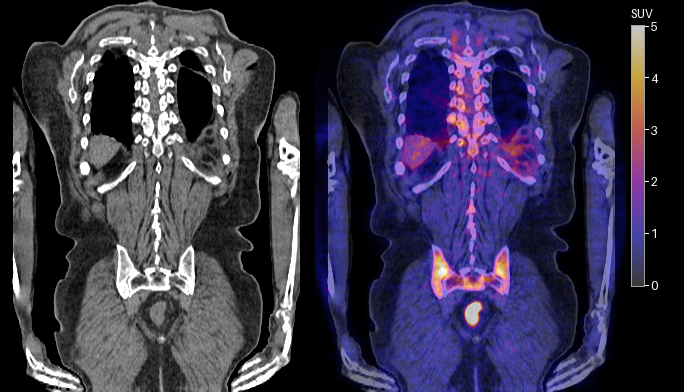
18F-FDG PET/CT, coronal view; left: CT; right: fused PET/CT.
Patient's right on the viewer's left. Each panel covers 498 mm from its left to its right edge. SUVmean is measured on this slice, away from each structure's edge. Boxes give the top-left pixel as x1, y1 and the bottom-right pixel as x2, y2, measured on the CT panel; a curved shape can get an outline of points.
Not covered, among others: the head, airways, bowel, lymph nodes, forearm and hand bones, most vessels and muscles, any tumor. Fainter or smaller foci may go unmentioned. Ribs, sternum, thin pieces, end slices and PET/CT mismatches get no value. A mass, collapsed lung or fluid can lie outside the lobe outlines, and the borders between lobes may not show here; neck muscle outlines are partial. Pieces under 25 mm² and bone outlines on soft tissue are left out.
The plane lies in the back part of the trunk.
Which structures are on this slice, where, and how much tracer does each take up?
[{"structure": "liver", "location": "x1=89 y1=135 x2=119 y2=168", "uptake": "mean SUV 2.2"}, {"structure": "lower lobe of the left lung", "location": "x1=177 y1=68 x2=211 y2=142", "uptake": "mean SUV 0.5"}, {"structure": "lower lobe of the right lung", "location": "x1=90 y1=56 x2=133 y2=145", "uptake": "mean SUV 1.0"}, {"structure": "upper lobe of the left lung", "location": "x1=180 y1=51 x2=203 y2=76"}, {"structure": "upper lobe of the right lung", "location": "x1=102 y1=53 x2=121 y2=61"}, {"structure": "left paraspinal muscles", "location": "x1=160 y1=159 x2=205 y2=267 and x1=155 y1=24 x2=173 y2=52", "uptake": "mean SUV 1.0"}, {"structure": "right paraspinal muscles", "location": "x1=110 y1=150 x2=154 y2=267 and x1=129 y1=23 x2=149 y2=53", "uptake": "mean SUV 1.0 away from the focus"}, {"structure": "left gluteus maximus", "location": "x1=173 y1=253 x2=234 y2=391", "uptake": "mean SUV 0.8"}, {"structure": "right gluteus maximus", "location": "x1=80 y1=259 x2=144 y2=391", "uptake": "mean SUV 0.8"}, {"structure": "right gluteus medius", "location": "x1=112 y1=253 x2=115 y2=262"}, {"structure": "left iliac bone", "location": "x1=178 y1=246 x2=193 y2=293", "uptake": "mean SUV 3.4"}, {"structure": "right iliac bone", "location": "x1=116 y1=244 x2=133 y2=297", "uptake": "mean SUV 3.9"}, {"structure": "sacrum and coccyx", "location": "x1=127 y1=266 x2=187 y2=295 and x1=159 y1=336 x2=163 y2=340", "uptake": "mean SUV 2.5"}, {"structure": "left humerus", "location": "x1=277 y1=137 x2=298 y2=172", "uptake": "mean SUV 0.6"}, {"structure": "right humerus", "location": "x1=12 y1=152 x2=20 y2=190", "uptake": "mean SUV 0.7"}, {"structure": "left scapula", "location": "outline 217,47 225,60 225,67 229,71 229,78 226,82 223,78 223,58 218,53"}, {"structure": "right scapula", "location": "outline 81,56 82,61 75,69 72,77 72,87 75,92 75,98 74,100 71,100 69,95 69,90 71,87 71,75 73,74 73,69 76,65 76,62 79,61"}, {"structure": "vertebrae (parts of 15 levels)", "location": "x1=151 y1=23 x2=153 y2=27 and x1=151 y1=36 x2=153 y2=44 and x1=148 y1=47 x2=156 y2=55 and x1=134 y1=51 x2=170 y2=68 and x1=140 y1=68 x2=148 y2=78 and x1=155 y1=69 x2=166 y2=80 and x1=157 y1=79 x2=165 y2=93 and x1=141 y1=81 x2=148 y2=93 and x1=159 y1=96 x2=166 y2=110 and x1=141 y1=99 x2=148 y2=112 and x1=157 y1=113 x2=170 y2=136 and x1=141 y1=114 x2=153 y2=136 and x1=152 y1=135 x2=162 y2=157 and x1=165 y1=137 x2=173 y2=143 and x1=141 y1=139 x2=147 y2=145 and x1=145 y1=154 x2=147 y2=157 and x1=155 y1=163 x2=160 y2=172 and x1=155 y1=182 x2=158 y2=196 and x1=152 y1=199 x2=158 y2=211 and x1=152 y1=214 x2=158 y2=226 and x1=155 y1=227 x2=159 y2=237 and x1=155 y1=242 x2=158 y2=250 and x1=155 y1=255 x2=158 y2=262", "uptake": "mean SUV 2.7"}, {"structure": "right ribs", "location": "x1=99 y1=38 x2=129 y2=46 and x1=127 y1=49 x2=134 y2=57 and x1=90 y1=54 x2=99 y2=65 and x1=133 y1=64 x2=139 y2=72 and x1=86 y1=73 x2=93 y2=83 and x1=134 y1=81 x2=140 y2=89 and x1=84 y1=92 x2=90 y2=102 and x1=135 y1=96 x2=140 y2=106 and x1=132 y1=113 x2=140 y2=123 and x1=84 y1=114 x2=88 y2=125 and x1=135 y1=135 x2=140 y2=142 and x1=80 y1=139 x2=86 y2=149 and outline 132,161 134,161 133,168 122,178 121,181 118,181 114,187 99,192 98,188 101,186 107,186 118,180 and x1=80 y1=163 x2=88 y2=173"}, {"structure": "left ribs", "location": "x1=171 y1=47 x2=182 y2=57 and x1=194 y1=47 x2=206 y2=55 and x1=167 y1=64 x2=175 y2=72 and x1=206 y1=66 x2=214 y2=76 and x1=165 y1=79 x2=172 y2=87 and x1=213 y1=84 x2=219 y2=95 and x1=166 y1=92 x2=173 y2=102 and x1=218 y1=105 x2=222 y2=115 and x1=169 y1=111 x2=176 y2=123 and x1=220 y1=128 x2=227 y2=138 and x1=174 y1=133 x2=181 y2=142 and x1=223 y1=156 x2=228 y2=164 and x1=182 y1=158 x2=193 y2=170 and x1=204 y1=176 x2=219 y2=185"}]
A focus of increased uptake lies in the right paraspinal muscles, at x1=137 y1=36 x2=140 y2=42; SUV up to 3.0 here.
There is increased uptake at x1=149 y1=302 x2=165 y2=323 (peak above the display maximum of SUV 5).